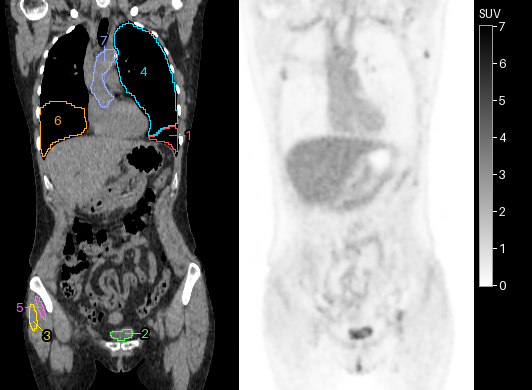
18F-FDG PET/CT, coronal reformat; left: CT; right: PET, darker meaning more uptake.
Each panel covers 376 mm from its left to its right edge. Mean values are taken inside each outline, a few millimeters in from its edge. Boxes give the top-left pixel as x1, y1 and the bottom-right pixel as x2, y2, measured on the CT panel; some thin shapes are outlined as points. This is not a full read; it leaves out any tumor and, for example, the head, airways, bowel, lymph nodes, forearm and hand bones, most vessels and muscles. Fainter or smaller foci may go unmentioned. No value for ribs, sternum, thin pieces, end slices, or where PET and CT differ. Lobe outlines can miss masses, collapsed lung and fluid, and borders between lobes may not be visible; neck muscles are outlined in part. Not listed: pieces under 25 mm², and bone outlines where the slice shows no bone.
The plane lies in the middle of the trunk.
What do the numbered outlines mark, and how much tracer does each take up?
1: left lower lobe
2: urinary bladder, peak SUV 4.9 in this picture
3: right gluteus medius
4: left upper lobe, SUVmean 0.3
5: right gluteus minimus
6: right lower lobe, SUVmean 0.3
7: aorta, SUVmean 2.0
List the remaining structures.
Liver: x1=46 y1=136 x2=139 y2=209; SUVmean 2.6
Right middle lobe: x1=40 y1=80 x2=87 y2=107; SUVmean 0.3
Right upper lobe: x1=43 y1=26 x2=87 y2=83; SUVmean 0.5
Pancreas: x1=110 y1=168 x2=119 y2=177
Stomach: outline 140,142 154,143 156,148 160,150 162,163 160,169 145,175 144,190 136,202 127,207 118,202 116,207 84,209 84,205 89,199 97,201 117,188 128,174 124,156 133,145; SUVmean 1.3
Myocardium: outline 118,100 133,101 141,108 149,121 149,127 145,134 139,137 129,137 121,134 114,127 108,112 131,135 138,135 145,128 145,121 142,115 134,107 120,104; SUVmean 1.5
Right atrium: x1=85 y1=96 x2=105 y2=130; SUVmean 1.7
Left ventricle: x1=108 y1=101 x2=144 y2=134; SUVmean 1.9
Right ventricle: x1=96 y1=114 x2=124 y2=135; SUVmean 1.8
Left external iliac or femoral artery: x1=157 y1=313 x2=163 y2=338
Left external iliac or femoral vein: x1=154 y1=324 x2=156 y2=330
Pulmonary artery: x1=104 y1=70 x2=118 y2=88; SUVmean 2.1
Left gluteus medius: x1=192 y1=290 x2=205 y2=321; SUVmean 0.7
Left gluteus minimus: x1=189 y1=289 x2=197 y2=310; SUVmean 0.7
Left iliopsoas: x1=165 y1=280 x2=185 y2=337; SUVmean 0.7
Right iliopsoas: x1=52 y1=301 x2=70 y2=342; SUVmean 0.6
Left ilium: x1=183 y1=262 x2=199 y2=305; SUVmean 1.3
Left pubic bone: x1=121 y1=341 x2=137 y2=349; SUVmean 1.3
Right ilium: outline 34,276 37,276 50,301 50,312 46,309 42,297 30,288 30,283; SUVmean 1.2
Right pubic bone near the pubic tubercle: x1=106 y1=343 x2=118 y2=351; SUVmean 1.4
Left clavicle: x1=131 y1=7 x2=136 y2=15
Right clavicle: x1=71 y1=10 x2=76 y2=18
Left humerus: x1=172 y1=0 x2=180 y2=8
Right humerus: x1=20 y1=0 x2=47 y2=20; SUVmean 0.4
Vertebra: x1=95 y1=0 x2=109 y2=6
Right ribs: x1=67 y1=26 x2=73 y2=32 and x1=52 y1=38 x2=56 y2=43 and x1=44 y1=51 x2=47 y2=57 and x1=40 y1=66 x2=42 y2=72 and x1=37 y1=87 x2=40 y2=95 and x1=37 y1=108 x2=38 y2=118 and x1=37 y1=138 x2=39 y2=149 and x1=44 y1=177 x2=50 y2=188
Left ribs: x1=134 y1=23 x2=142 y2=27 and x1=151 y1=31 x2=156 y2=37 and x1=164 y1=49 x2=167 y2=55 and x1=170 y1=66 x2=173 y2=72 and x1=175 y1=86 x2=178 y2=93 and x1=177 y1=107 x2=179 y2=114 and x1=178 y1=135 x2=182 y2=144 and x1=173 y1=175 x2=176 y2=186
Increased uptake in or close to the urinary bladder lies at x1=114 y1=332 x2=122 y2=338; peak SUV 4.9 in this picture.